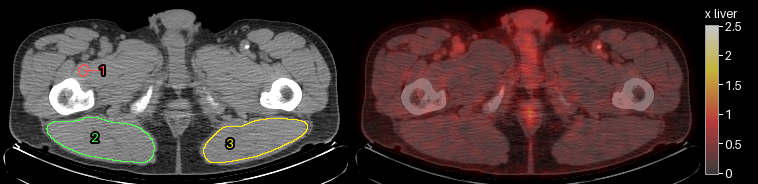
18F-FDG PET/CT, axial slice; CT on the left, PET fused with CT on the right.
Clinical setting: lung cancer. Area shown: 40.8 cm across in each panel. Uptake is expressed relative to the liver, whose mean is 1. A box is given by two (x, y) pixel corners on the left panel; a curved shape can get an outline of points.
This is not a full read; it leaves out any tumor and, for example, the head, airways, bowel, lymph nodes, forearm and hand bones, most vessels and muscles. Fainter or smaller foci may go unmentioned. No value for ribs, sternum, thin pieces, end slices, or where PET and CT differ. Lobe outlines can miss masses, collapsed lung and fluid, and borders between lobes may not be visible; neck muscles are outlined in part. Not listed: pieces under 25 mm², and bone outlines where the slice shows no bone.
The slice passes through the pelvis.
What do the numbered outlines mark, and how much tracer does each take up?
1: right iliopsoas muscle
2: right gluteus maximus, about 0.3 x liver
3: left gluteus maximus, about 0.3 x liver
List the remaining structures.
Right ischium: (136, 88)-(151, 111)
Left femur: (261, 77)-(301, 110); about 0.2 x liver
Right femur: (49, 78)-(93, 114); about 0.3 x liver